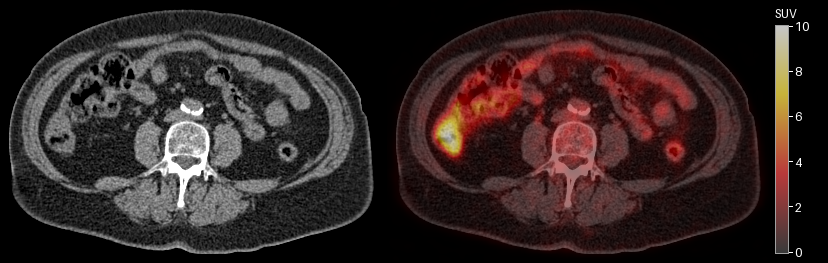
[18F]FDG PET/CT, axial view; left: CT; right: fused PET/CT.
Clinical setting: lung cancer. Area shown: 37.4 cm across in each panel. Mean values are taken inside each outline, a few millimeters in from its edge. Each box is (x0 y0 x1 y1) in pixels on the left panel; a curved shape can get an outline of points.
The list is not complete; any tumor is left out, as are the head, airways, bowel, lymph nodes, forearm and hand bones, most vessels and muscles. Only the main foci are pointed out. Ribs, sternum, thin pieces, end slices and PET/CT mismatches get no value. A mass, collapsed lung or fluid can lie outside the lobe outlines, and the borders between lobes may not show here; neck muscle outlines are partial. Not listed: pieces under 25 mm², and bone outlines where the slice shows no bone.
The slice passes through the abdomen.
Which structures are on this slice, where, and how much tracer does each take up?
Left common iliac artery at (192 102 202 114). The right common iliac artery is at (180 98 193 111). Left paraspinal muscles (188 180 242 224): mean SUV 0.8. The right paraspinal muscles are at (119 178 176 221), mean SUV 0.8. The left psoas muscle is at (214 125 239 165), mean SUV 1.1. The right psoas muscle is at (136 122 159 164), mean SUV 1.2. Vertebra, outline 180,122 198,123 207,131 205,162 215,172 207,177 202,170 199,174 188,174 188,169 199,165 202,158 191,154 170,154 170,161 184,171 188,179 182,204 179,195 184,184 176,171 168,170 162,174 161,168 145,173 169,154 166,153 166,134 172,125, mean SUV 2.4.
Further areas of uptake in the abdomen or pelvis: (48 101 80 156) and (83 91 129 117); highest among them: peak above the display maximum of SUV 10.